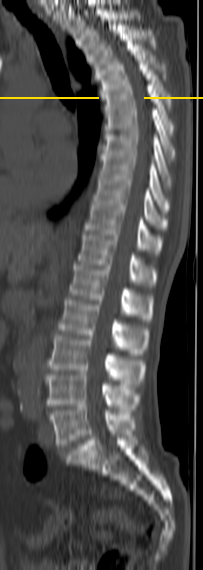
Sagittal CT along the spine; the yellow line, broken over the vertebra, marks the level of the next picture.
The line crosses the T6 vertebral body.
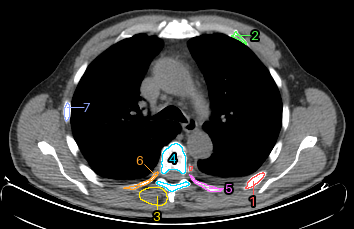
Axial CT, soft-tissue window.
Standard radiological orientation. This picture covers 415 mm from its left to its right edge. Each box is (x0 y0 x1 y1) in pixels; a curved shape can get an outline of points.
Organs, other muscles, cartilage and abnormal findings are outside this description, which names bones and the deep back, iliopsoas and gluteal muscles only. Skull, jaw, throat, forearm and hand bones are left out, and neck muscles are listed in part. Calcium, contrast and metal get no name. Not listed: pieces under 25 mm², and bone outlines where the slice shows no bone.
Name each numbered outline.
1: left 6th rib
2: left 2nd rib
3: right deep back muscles
4: T6 vertebra
5: left 7th rib
6: right 7th rib
7: right 4th rib
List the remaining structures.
Part of T5: (168 192 173 201)
Left 3rd rib: (270 69 280 86)
Left 4th rib: (283 107 288 128)
Left 5th rib: (269 143 281 161)
Right 2nd rib: (117 32 127 40)
Right 3rd rib: (75 64 85 82)
Right 5th rib: (67 137 77 154)
Right 6th rib: (80 166 98 183)
Sternum: (161 21 197 38)
Left scapula: outline 307,136 315,137 314,144 301,149 295,163 285,173 271,181 260,191 269,179 279,176 293,163 301,142
Right scapula: outline 42,141 54,149 63,171 70,178 81,183 85,191 62,173 57,160 52,154 44,153 40,149 39,143
Left deep back muscles: (177 188 209 204)